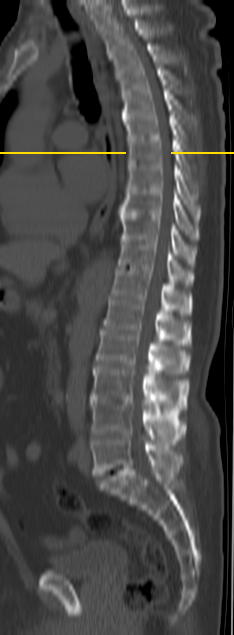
The yellow line on this side view shows where the following axial slice lies.
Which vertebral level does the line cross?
The slice is at T7.
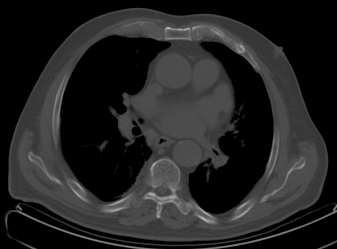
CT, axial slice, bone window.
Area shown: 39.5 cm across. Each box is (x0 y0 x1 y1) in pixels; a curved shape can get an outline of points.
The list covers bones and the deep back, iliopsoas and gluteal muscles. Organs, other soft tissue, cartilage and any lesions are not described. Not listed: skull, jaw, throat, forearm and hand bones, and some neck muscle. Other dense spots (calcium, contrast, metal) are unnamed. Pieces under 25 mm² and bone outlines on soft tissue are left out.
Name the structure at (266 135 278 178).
Left 5th rib.
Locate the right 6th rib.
At (69 181 87 202).
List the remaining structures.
T7 vertebra: outline 160,159 170,160 179,170 175,194 185,202 188,209 185,214 172,202 158,204 147,198 136,206 132,204 135,198 149,192 159,197 171,194 167,186 153,187 150,184 151,166
Right 5th rib: outline 65,77 67,80 60,100 58,128 54,142 53,109 58,90
Left 7th rib: outline 188,199 213,217 215,222 207,222 196,216
Left 4th rib: (243 53 259 69)
Left 6th rib: (230 200 252 220)
Right deep back muscles: (127 202 154 218)
Left deep back muscles: (163 206 190 224)
Sternum: (163 26 192 39)
Right scapula: (29 152 60 183)
Right 7th rib: outline 134,192 136,193 125,208 111,212 103,211 106,205 117,202
Left scapula: outline 300,158 304,159 303,166 292,170 288,174 282,187 266,199 260,201 264,196 282,185 287,172
Part of T6: (157 205 161 217)